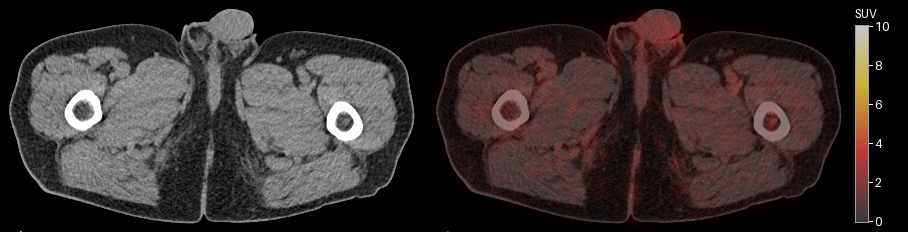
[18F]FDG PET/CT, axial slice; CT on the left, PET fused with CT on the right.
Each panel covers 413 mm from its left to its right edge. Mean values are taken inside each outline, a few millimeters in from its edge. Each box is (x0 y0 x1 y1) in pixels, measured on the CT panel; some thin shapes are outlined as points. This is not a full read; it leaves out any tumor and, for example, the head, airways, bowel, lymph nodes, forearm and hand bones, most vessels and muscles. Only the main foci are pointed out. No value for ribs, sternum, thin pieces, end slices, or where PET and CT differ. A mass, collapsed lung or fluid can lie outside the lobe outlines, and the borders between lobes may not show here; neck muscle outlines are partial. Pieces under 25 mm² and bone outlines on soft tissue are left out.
Upper thighs.
Left gluteus maximus (268 152 357 202): mean SUV 0.7. The right gluteus maximus is at (61 144 154 199), mean SUV 0.7. Left femur, (327 101 362 140), mean SUV 1.0. The right femur is at (65 90 101 130), mean SUV 1.0.